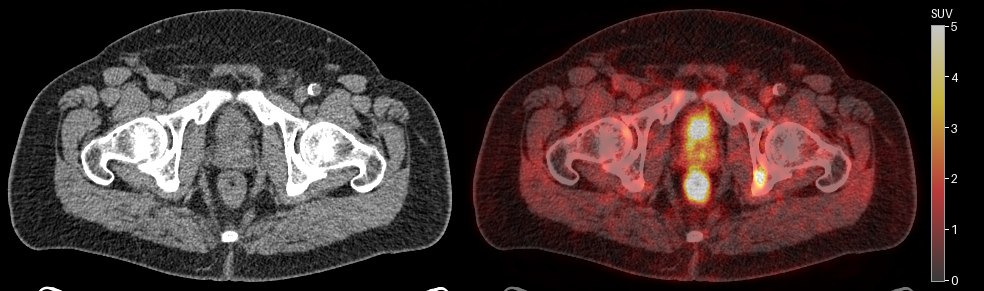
18F-FDG PET/CT, axial view; CT on the left, PET fused with CT on the right.
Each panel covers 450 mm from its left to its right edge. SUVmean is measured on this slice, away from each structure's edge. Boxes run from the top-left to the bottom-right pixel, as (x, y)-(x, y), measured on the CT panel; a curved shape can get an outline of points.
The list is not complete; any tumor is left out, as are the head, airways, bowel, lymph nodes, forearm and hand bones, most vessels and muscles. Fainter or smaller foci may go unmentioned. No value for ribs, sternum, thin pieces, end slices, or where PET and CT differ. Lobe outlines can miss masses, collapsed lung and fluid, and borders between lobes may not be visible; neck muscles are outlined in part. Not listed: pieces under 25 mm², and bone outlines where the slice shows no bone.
Pelvis.
| Structure | Location | Uptake |
|---|---|---|
| urinary bladder | (216, 106)-(250, 136) | peak over SUV 5, where the scale ends |
| left femoral artery | (308, 83)-(321, 96) | - |
| right femoral artery | (148, 77)-(161, 90) | - |
| left femoral vein | (293, 86)-(307, 102) | - |
| right femoral vein | (161, 80)-(175, 96) | - |
| left gluteus maximus | (251, 180)-(403, 253) | SUVmean about 0.8 |
| right gluteus maximus | (61, 176)-(207, 250) | SUVmean about 0.8 |
| right gluteus medius | (62, 133)-(80, 165) | SUVmean about 1.0 |
| left iliopsoas | (319, 90)-(360, 132) | SUVmean about 1.0 |
| right iliopsoas | (117, 85)-(149, 112) | SUVmean about 1.1 |
| left acetabulum, superior pubic ramus and ischium | outline (250, 90) (261, 91) (268, 102) (306, 122) (306, 127) (298, 129) (293, 137) (293, 150) (320, 166) (326, 175) (311, 182) (298, 195) (287, 193) (288, 165) (282, 131) (275, 124) (264, 124) (249, 105) (238, 99) (242, 91) | SUVmean about 1.2 away from the focus |
| right acetabulum, superior pubic ramus and ischium | outline (211, 90) (227, 91) (230, 98) (222, 102) (207, 121) (201, 124) (191, 122) (184, 128) (177, 189) (165, 192) (139, 169) (139, 165) (160, 157) (173, 145) (170, 126) (162, 124) (157, 116) (175, 113) (197, 102) | SUVmean about 1.1 |
| coccyx or lowest sacrum | (222, 231)-(237, 241) | - |
| left femur | (300, 122)-(386, 191) | SUVmean about 0.9 |
| right femur | (81, 117)-(167, 184) | SUVmean about 0.9 |
Increased uptake in or close to the urinary bladder lies at (224, 119)-(243, 139); peak over SUV 5, where the scale ends.
There is a focus of increased uptake in the left ischium (peak over SUV 5, where the scale ends), at (290, 171)-(298, 184).
Further areas of uptake in the abdomen or pelvis: (221, 169)-(243, 200); peak over SUV 5, where the scale ends.